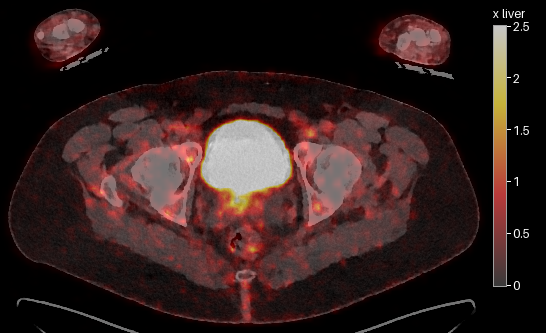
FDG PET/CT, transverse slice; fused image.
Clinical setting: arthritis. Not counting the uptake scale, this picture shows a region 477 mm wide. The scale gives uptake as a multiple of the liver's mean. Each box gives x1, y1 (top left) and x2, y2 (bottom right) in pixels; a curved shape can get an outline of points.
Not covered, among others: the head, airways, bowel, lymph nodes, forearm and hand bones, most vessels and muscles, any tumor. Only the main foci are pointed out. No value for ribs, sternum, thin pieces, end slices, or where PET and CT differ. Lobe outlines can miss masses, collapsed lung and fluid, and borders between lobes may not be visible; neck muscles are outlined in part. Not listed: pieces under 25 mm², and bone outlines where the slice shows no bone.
Pelvis.
Urinary bladder, x1=207 y1=120 x2=286 y2=197, peak above 2.5 times the liver's mean, the top of the scale. The left femoral artery is at x1=320 y1=121 x2=331 y2=132. The right femoral artery is at x1=163 y1=121 x2=174 y2=130. Left femoral vein: x1=308 y1=125 x2=321 y2=138. Right femoral vein at x1=175 y1=124 x2=187 y2=137. Left gluteus maximus, outline 394,208 401,208 405,214 404,226 395,237 343,255 290,283 275,284 272,281 275,261 286,251 368,214, mean uptake 0.2 times the liver's. Right gluteus maximus outline 94,205 176,234 216,264 221,283 216,287 205,286 127,244 106,237 92,223 91,208: mean uptake 0.2 times the liver's. Left gluteus medius at x1=371 y1=201 x2=388 y2=212. Right gluteus medius x1=80 y1=164 x2=104 y2=197: mean uptake 0.3 times the liver's. The left gluteus minimus is at x1=368 y1=173 x2=378 y2=187. The left iliopsoas is at x1=334 y1=121 x2=367 y2=149, mean uptake 0.3 times the liver's. Right iliopsoas, x1=134 y1=121 x2=164 y2=141, mean uptake 0.2 times the liver's. Left hip bone around the acetabulum, x1=292 y1=141 x2=343 y2=226, mean uptake 0.5 times the liver's. Right hip bone around the acetabulum x1=150 y1=141 x2=202 y2=226: mean uptake 0.6 times the liver's. Coccyx or lowest sacrum at x1=236 y1=269 x2=252 y2=280. The left femur is at x1=313 y1=144 x2=363 y2=195, mean uptake 0.2 times the liver's. Right femur, x1=127 y1=146 x2=182 y2=197 and x1=98 y1=173 x2=125 y2=208, mean uptake 0.1 times the liver's.